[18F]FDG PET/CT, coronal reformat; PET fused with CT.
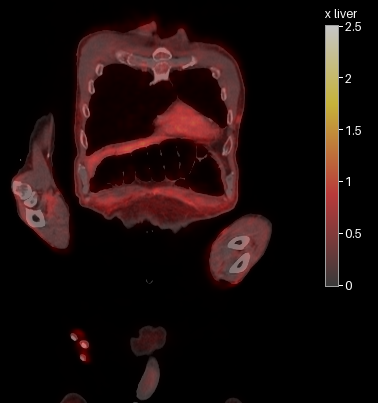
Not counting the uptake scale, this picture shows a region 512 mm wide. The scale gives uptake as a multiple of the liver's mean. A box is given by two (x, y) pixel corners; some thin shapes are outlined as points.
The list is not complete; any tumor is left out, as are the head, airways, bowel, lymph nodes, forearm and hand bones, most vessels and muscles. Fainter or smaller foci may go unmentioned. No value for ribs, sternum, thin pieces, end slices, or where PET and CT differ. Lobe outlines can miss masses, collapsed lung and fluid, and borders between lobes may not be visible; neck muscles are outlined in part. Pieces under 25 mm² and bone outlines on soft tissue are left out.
The plane lies in the front part of the trunk.
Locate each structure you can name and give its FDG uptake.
[{"structure": "liver", "location": "(87, 151)-(110, 176) and outline (151, 139) (156, 139) (156, 143) (149, 144) (146, 147) (139, 147) (131, 153) (117, 153) (120, 148) (142, 144)"}, {"structure": "right middle lobe", "location": "(87, 94)-(174, 154)", "uptake": "mean uptake 0.1 times the liver's"}, {"structure": "left upper lobe", "location": "(174, 73)-(225, 126)", "uptake": "mean uptake 0.1 times the liver's"}, {"structure": "right upper lobe", "location": "(97, 67)-(174, 97)", "uptake": "mean uptake 0.1 times the liver's"}, {"structure": "right ventricle", "location": "(163, 103)-(213, 135)", "uptake": "mean uptake 0.8 times the liver's"}, {"structure": "right humerus", "location": "(13, 180)-(31, 200)", "uptake": "mean uptake 0.2 times the liver's"}, {"structure": "sternum", "location": "(151, 48)-(172, 83)"}, {"structure": "right ribs", "location": "(117, 53)-(130, 63) and (96, 64)-(103, 75) and (89, 81)-(94, 93) and (83, 107)-(89, 116) and (81, 130)-(87, 147)"}, {"structure": "left ribs", "location": "(211, 69)-(218, 77) and (221, 89)-(225, 99) and (227, 110)-(231, 124) and (227, 136)-(231, 151)"}]